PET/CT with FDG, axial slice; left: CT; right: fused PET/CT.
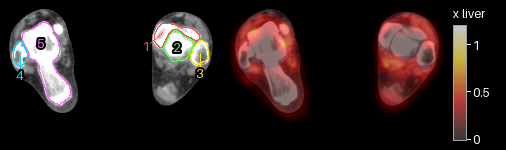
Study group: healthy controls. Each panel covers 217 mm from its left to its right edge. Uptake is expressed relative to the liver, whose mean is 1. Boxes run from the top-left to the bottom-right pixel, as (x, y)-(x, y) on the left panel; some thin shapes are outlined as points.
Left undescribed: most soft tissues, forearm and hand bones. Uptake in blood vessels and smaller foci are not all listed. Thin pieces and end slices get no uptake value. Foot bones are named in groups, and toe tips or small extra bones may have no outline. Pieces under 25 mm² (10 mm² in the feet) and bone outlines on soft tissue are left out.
Ankle or foot level.
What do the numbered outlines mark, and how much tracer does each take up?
1: left tibia, mean uptake 0.2 times the liver's
2: left tarsal bones, mean uptake 0.1 times the liver's
3: left fibula, mean uptake 0.1 times the liver's
4: right fibula, mean uptake 0.2 times the liver's
5: right tarsal bones, mean uptake 0.2 times the liver's
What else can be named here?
Right tibia: (53, 25)-(62, 35)